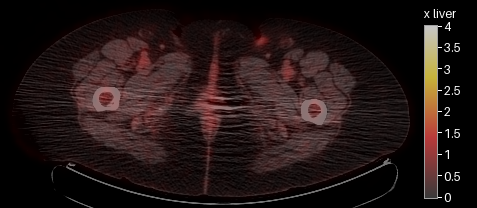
[18F]FDG PET/CT, axial slice; fused image.
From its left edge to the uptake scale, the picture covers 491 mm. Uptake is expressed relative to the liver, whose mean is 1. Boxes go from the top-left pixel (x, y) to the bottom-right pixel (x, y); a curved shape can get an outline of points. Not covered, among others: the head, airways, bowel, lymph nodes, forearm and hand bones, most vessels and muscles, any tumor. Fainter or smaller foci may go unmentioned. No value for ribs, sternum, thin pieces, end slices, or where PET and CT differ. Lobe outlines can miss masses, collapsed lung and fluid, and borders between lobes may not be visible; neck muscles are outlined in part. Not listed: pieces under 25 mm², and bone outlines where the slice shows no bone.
Level of the upper thighs, below the pelvic bones.
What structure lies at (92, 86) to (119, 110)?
Right femur, about 0.6 x liver.
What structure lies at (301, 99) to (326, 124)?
Left femur, about 0.5 x liver.
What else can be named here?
Right gluteus maximus: (82, 118) to (163, 161); about 0.3 x liver
Left gluteus maximus: (256, 131) to (331, 170); about 0.2 x liver